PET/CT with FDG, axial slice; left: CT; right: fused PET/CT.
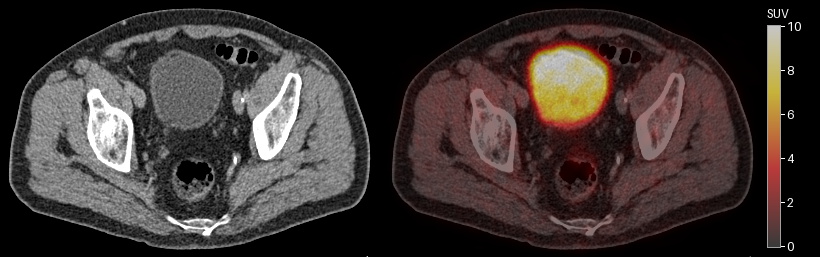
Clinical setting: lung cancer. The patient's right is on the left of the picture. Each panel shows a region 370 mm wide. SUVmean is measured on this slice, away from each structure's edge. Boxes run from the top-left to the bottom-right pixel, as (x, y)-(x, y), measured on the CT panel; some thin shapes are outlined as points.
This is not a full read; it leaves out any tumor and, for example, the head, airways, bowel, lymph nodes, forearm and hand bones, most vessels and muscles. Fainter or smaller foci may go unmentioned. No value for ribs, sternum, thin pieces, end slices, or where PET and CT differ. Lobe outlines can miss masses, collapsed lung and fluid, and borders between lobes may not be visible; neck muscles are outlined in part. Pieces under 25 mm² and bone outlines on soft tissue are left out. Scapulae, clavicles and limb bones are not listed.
The slice passes through the pelvis.
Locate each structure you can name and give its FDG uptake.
Structures:
- Left iliac artery: (241, 89)-(248, 101)
- Right iliac artery: (125, 82)-(134, 93)
- Left iliac vein: (232, 92)-(244, 113)
- Right iliac vein: (132, 88)-(145, 107)
- Left gluteus maximus: outline (343, 155) (347, 155) (351, 163) (350, 179) (344, 187) (292, 205) (260, 224) (251, 227) (237, 224) (238, 217) (261, 194) (283, 180); SUVmean 0.6
- Right gluteus maximus: outline (34, 154) (52, 165) (73, 169) (94, 182) (128, 195) (159, 215) (165, 222) (164, 230) (152, 231) (126, 224) (83, 205) (40, 193) (32, 182); SUVmean 0.6
- Left gluteus medius: (283, 77)-(348, 171); SUVmean 0.8
- Right gluteus medius: (29, 86)-(63, 162); SUVmean 0.9
- Left gluteus minimus: outline (308, 74) (319, 77) (314, 114) (301, 142) (294, 150) (286, 151) (302, 110) (303, 82); SUVmean 1.0
- Right gluteus minimus: (63, 86)-(94, 159); SUVmean 0.9
- Left iliopsoas: (248, 55)-(293, 113); SUVmean 0.9
- Right iliopsoas: (86, 66)-(130, 110); SUVmean 1.1
- Left hip bone: (252, 72)-(301, 159); SUVmean 1.0
- Right hip bone: (88, 89)-(133, 171); SUVmean 0.8
- Sacrum: (168, 215)-(228, 234)
There is increased uptake at (145, 44)-(226, 123) (peak above SUV 10, the top of the scale).